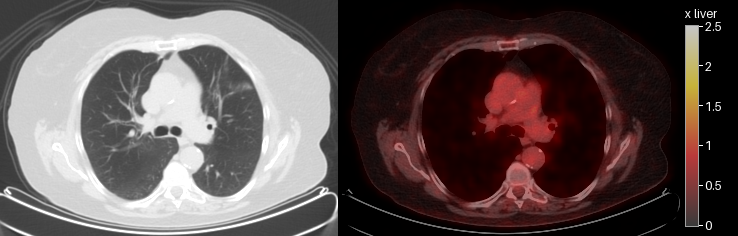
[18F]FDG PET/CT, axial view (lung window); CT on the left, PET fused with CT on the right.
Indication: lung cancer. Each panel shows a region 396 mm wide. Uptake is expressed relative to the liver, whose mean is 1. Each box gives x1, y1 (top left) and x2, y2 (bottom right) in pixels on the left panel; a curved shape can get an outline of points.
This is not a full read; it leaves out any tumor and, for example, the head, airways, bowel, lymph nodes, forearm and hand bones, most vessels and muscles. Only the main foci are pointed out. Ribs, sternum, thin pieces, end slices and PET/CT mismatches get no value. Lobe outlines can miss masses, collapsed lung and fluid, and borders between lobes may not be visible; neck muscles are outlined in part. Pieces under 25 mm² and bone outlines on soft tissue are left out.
Thoracic level.
On this slice:
- Left lower lobe: x1=192 y1=143 x2=259 y2=196; mean uptake 0.2 times the liver's
- Right lower lobe: outline 165,137 175,138 179,149 164,166 162,177 152,192 141,199 127,200 109,191 122,186 139,173; mean uptake 0.3 times the liver's
- Left upper lobe: x1=178 y1=45 x2=263 y2=155; mean uptake 0.2 times the liver's
- Right upper lobe: x1=81 y1=50 x2=171 y2=190; mean uptake 0.2 times the liver's
- Aorta: x1=151 y1=73 x2=180 y2=101 and x1=180 y1=146 x2=203 y2=169; mean uptake 0.8 times the liver's
- Pulmonary artery: x1=164 y1=85 x2=207 y2=139; mean uptake 0.8 times the liver's
- Left deep back muscles: x1=182 y1=201 x2=208 y2=212
- Right deep back muscles: x1=148 y1=201 x2=174 y2=213; mean uptake 0.4 times the liver's
- Left scapula: x1=265 y1=138 x2=287 y2=168
- Right scapula: x1=53 y1=143 x2=87 y2=178
- Sternum: x1=155 y1=40 x2=177 y2=50
- Vertebrae (parts of two levels): x1=165 y1=164 x2=186 y2=185 and outline 185,175 187,191 204,199 203,202 198,202 187,197 181,198 184,190 178,184 184,179 and x1=164 y1=185 x2=173 y2=198 and x1=173 y1=200 x2=180 y2=206
- Right ribs: x1=79 y1=76 x2=89 y2=100 and x1=76 y1=133 x2=82 y2=153 and x1=89 y1=172 x2=104 y2=193 and outline 162,182 165,185 163,192 145,206 128,206 129,203 144,200 152,195 160,187
- Left ribs: x1=240 y1=62 x2=254 y2=80 and x1=264 y1=106 x2=268 y2=119 and x1=262 y1=137 x2=267 y2=154 and x1=227 y1=179 x2=255 y2=201 and x1=188 y1=180 x2=210 y2=199